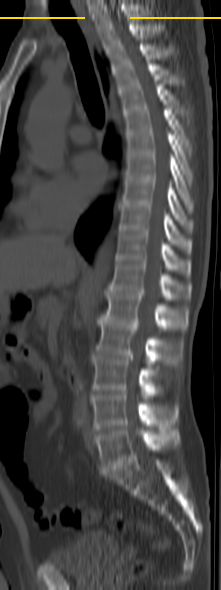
Sagittal CT along the spine; the yellow line, broken over the vertebra, marks the level of the next picture.
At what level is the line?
The slice is at T1.
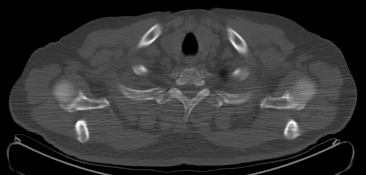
CT, axial slice, bone window.
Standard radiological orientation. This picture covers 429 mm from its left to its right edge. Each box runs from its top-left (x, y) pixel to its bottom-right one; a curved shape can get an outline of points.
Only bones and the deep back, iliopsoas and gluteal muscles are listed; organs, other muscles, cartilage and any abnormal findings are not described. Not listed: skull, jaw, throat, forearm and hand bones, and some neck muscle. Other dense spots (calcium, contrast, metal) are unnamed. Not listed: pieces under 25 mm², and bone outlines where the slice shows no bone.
T1 vertebra: (176, 68) to (203, 85) and outline (205, 91) (208, 91) (208, 94) (190, 110) (187, 116) (185, 116) (183, 103) (173, 96) (174, 93) (180, 92) (188, 99) (192, 99) (199, 92). Part of T2 at (157, 88) to (179, 103) and (209, 94) to (220, 106). The left 1st rib is at (231, 62) to (250, 80). Left 2nd rib: (216, 90) to (248, 103). Right 1st rib: (132, 62) to (147, 75). Right 2nd rib: (119, 85) to (165, 99). The left clavicle is at (228, 29) to (248, 55). The right clavicle is at (137, 25) to (160, 48). Left humerus at (288, 77) to (317, 105). Right humerus at (52, 80) to (79, 105). Left scapula at (261, 90) to (304, 112) and (284, 118) to (300, 138). Right scapula: outline (80, 91) (89, 98) (104, 98) (108, 101) (107, 106) (89, 110) (83, 115) (89, 136) (84, 141) (79, 140) (74, 131) (76, 122) (83, 115) (60, 106) (70, 103). Left deep back muscles: (192, 102) to (213, 126). Right deep back muscles at (158, 100) to (181, 123).